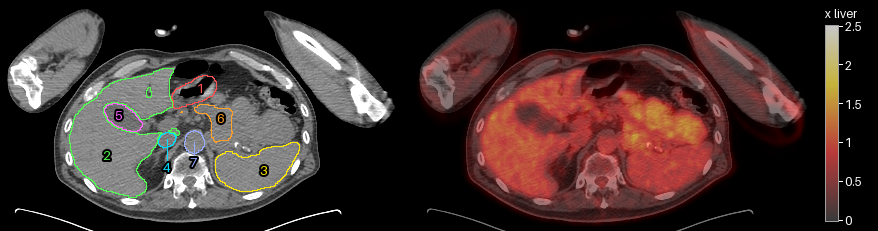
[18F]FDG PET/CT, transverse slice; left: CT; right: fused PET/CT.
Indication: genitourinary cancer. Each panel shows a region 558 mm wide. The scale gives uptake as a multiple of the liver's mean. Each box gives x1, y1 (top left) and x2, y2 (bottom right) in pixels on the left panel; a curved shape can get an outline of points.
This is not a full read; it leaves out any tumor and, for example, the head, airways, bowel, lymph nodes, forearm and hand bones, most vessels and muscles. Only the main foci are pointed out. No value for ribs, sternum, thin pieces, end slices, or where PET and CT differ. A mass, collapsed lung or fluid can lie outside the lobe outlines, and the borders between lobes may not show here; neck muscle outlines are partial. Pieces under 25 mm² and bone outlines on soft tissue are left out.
The slice passes through the abdomen.
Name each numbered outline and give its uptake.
1: stomach with its contents, about 0.4 x liver
2: liver, mean uptake on this slice 1.0 times the whole liver's mean
3: spleen, about 0.8 x liver
4: IVC, about 0.7 x liver
5: gallbladder, about 0.4 x liver
6: pancreas, about 1.0 x liver
7: aorta, about 0.8 x liver
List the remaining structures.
Right adrenal: x1=152 y1=148 x2=166 y2=165
Portal or splenic vein: x1=156 y1=119 x2=175 y2=130; about 0.7 x liver
Left paraspinal muscles: x1=196 y1=190 x2=233 y2=208; about 0.3 x liver
Right paraspinal muscles: x1=146 y1=192 x2=186 y2=209; about 0.3 x liver
Right humerus: x1=11 y1=62 x2=42 y2=107; about 0.2 x liver
Vertebrae (parts of two levels): x1=171 y1=153 x2=205 y2=197 and x1=188 y1=199 x2=195 y2=208; about 0.5 x liver
Right ribs: x1=84 y1=88 x2=92 y2=100 and x1=64 y1=120 x2=71 y2=131 and x1=66 y1=152 x2=71 y2=165 and x1=164 y1=178 x2=171 y2=187 and x1=84 y1=179 x2=96 y2=192 and x1=121 y1=199 x2=138 y2=203
Left ribs: x1=287 y1=78 x2=291 y2=88 and x1=301 y1=104 x2=307 y2=116 and x1=303 y1=132 x2=308 y2=143 and x1=291 y1=160 x2=299 y2=174 and x1=206 y1=176 x2=212 y2=183 and x1=243 y1=192 x2=261 y2=199